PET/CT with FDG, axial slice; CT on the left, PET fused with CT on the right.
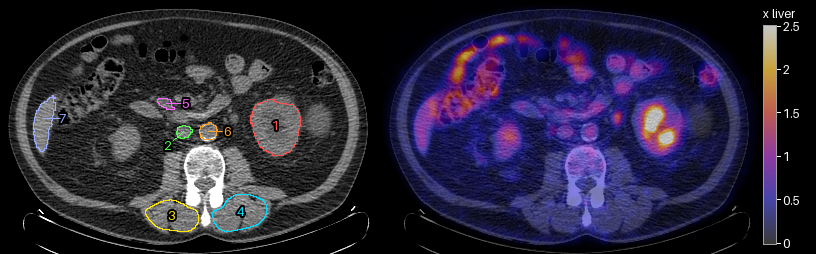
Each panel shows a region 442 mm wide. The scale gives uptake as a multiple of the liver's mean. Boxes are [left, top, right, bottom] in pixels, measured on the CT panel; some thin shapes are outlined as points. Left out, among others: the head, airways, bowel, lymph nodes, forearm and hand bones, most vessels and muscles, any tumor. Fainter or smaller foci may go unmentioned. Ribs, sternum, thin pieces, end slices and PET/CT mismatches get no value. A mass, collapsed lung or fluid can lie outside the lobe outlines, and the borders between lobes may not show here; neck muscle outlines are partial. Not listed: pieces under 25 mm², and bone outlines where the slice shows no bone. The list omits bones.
Abdominal level.
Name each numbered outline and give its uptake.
1: left kidney, mean uptake 1.8 times the liver's
2: inferior vena cava
3: right deep back muscles, mean uptake 0.3 times the liver's
4: left deep back muscles, mean uptake 0.3 times the liver's
5: pancreas
6: aorta, mean uptake 0.9 times the liver's
7: liver, here 0.9 times the whole liver's mean
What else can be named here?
Right kidney: [111, 125, 139, 160]; mean uptake 1.0 times the liver's
Left psoas: [225, 149, 250, 185]; mean uptake 0.3 times the liver's
Right psoas: [163, 153, 179, 190]; mean uptake 0.3 times the liver's
Increased uptake in or close to the left kidney lies at [264, 108, 281, 131] and [277, 130, 292, 145]; highest among them: peak over 2.5 x liver, where the scale ends.
There is increased uptake outside the named organs at [80, 54, 86, 59] (peak uptake 2.1 times the liver's mean).